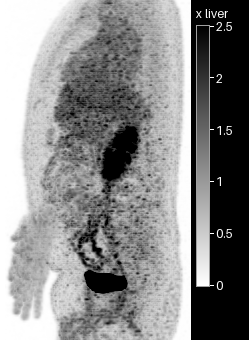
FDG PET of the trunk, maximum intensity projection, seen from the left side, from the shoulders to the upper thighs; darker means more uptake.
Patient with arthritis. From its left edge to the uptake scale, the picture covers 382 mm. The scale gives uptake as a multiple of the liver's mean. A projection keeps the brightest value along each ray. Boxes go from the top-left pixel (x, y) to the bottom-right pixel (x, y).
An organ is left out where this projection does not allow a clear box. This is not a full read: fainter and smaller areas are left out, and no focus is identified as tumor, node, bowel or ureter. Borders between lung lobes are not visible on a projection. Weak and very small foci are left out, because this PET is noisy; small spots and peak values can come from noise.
Liver (47, 67) to (150, 153): projected value about 1.6 x the liver's mean. The urinary bladder is at (80, 269) to (127, 295), peak above 2.5 times the liver's mean, the top of the scale. The kidney region is at (95, 119) to (142, 189), peak above 2.5 times the liver's mean, the top of the scale.
Further increased uptake at (89, 236) to (104, 258) and (84, 228) to (97, 242) (brightest of these: peak above 2.5 times the liver's mean, the top of the scale) lies outside the named organs, though on this projection it may overlap them.